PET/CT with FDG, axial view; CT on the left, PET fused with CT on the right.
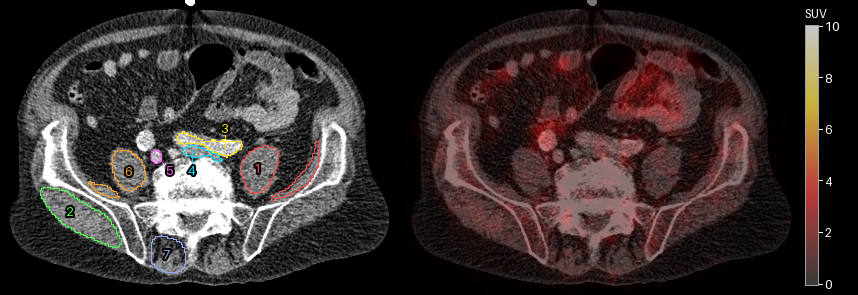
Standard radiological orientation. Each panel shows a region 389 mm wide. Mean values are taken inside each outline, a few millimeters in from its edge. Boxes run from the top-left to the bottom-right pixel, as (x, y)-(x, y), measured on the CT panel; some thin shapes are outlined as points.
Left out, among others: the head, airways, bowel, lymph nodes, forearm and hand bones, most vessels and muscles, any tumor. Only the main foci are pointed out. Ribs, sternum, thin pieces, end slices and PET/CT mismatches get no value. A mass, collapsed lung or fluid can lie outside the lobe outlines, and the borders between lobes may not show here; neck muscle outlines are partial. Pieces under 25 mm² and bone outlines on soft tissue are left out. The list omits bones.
The slice passes through the pelvis.
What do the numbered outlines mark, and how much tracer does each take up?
1: left psoas and iliacus, SUVmean 0.8
2: right gluteus medius, SUVmean 1.0
3: left iliac artery, SUVmean 1.4
4: left iliac vein
5: right common iliac vein
6: right psoas and iliacus, SUVmean 0.8
7: right deep back muscles, SUVmean 0.6
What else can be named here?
Right iliac artery: (137, 130)-(154, 150); SUVmean 2.5
Left deep back muscles: (200, 239)-(239, 272); SUVmean 0.5
Left gluteus medius: outline (346, 176) (344, 198) (338, 206) (281, 240) (268, 240) (275, 221) (289, 205) (344, 181); SUVmean 0.7